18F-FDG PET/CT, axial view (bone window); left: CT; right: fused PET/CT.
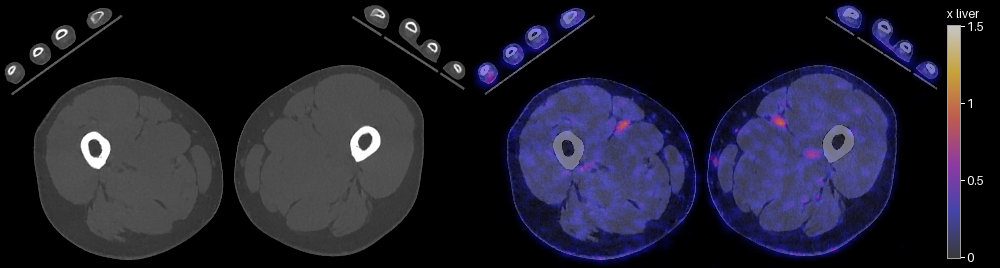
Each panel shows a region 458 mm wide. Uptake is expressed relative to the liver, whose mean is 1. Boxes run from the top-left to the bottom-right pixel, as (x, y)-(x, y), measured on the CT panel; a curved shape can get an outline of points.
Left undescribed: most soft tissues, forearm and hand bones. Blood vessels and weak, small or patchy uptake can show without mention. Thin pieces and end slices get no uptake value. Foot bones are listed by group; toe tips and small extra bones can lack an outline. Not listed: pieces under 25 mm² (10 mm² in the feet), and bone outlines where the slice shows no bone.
Thigh level.
Left femur, (349, 123)-(381, 162), about 0.1 x liver. Right femur, (79, 129)-(110, 170), about 0.1 x liver.